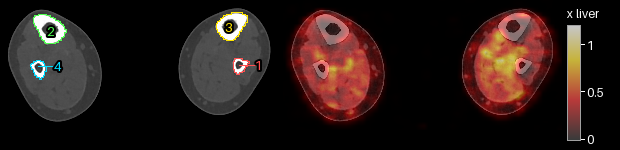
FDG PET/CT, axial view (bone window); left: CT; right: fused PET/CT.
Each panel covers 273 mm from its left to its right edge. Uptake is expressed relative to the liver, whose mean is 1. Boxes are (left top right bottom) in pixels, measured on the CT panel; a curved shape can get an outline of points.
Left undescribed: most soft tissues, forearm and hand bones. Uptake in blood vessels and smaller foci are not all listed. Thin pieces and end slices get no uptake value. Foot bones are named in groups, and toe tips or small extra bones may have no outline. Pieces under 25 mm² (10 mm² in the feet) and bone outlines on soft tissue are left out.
The slice passes through the lower legs.
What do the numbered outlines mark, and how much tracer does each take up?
1: left fibula
2: right tibia, about 0.1 x liver
3: left tibia, about 0.2 x liver
4: right fibula
Focal uptake in the left lower leg, next to the left fibula, at (212 55 232 71): up to 1.1 x liver. Blood vessels and other physiologic uptake can look like this, as can disease.